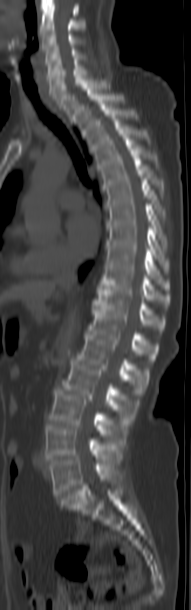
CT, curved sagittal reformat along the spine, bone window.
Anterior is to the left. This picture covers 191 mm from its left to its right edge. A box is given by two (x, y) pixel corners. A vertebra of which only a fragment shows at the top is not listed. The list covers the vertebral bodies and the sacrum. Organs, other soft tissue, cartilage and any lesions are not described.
Vertebral bodies, top to bottom:
- C2: (40, 0)-(54, 34) (only partly shown)
- C3: (41, 35)-(55, 46)
- C4: (46, 49)-(59, 59)
- C5: (48, 60)-(61, 74)
- C6: (49, 75)-(65, 89)
- C7: (53, 90)-(66, 101)
- T1: (66, 99)-(79, 115)
- T2: (78, 113)-(93, 130)
- T3: (88, 128)-(105, 146)
- T4: (95, 145)-(117, 164)
- T5: (102, 165)-(126, 184)
- T6: (107, 184)-(131, 204)
- T7: (110, 205)-(135, 224)
- T8: (110, 225)-(136, 244)
- T9: (107, 250)-(134, 269)
- T10: (103, 270)-(131, 289)
- T11: (98, 290)-(128, 314)
- T12: (93, 314)-(126, 339)
- L1: (81, 340)-(113, 365)
- L2: (64, 365)-(100, 394)
- L3: (52, 395)-(83, 424)
- L4: (46, 428)-(75, 455)
- L5: (52, 460)-(82, 491)
- Sacrum and coccyx: (61, 485)-(163, 599)